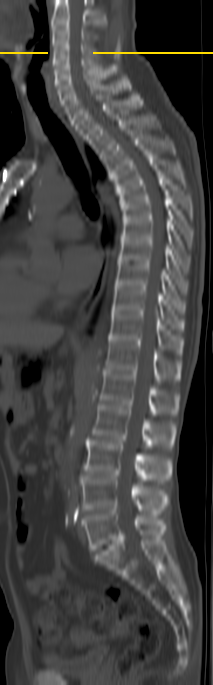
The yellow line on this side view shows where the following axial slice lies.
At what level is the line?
The line crosses the C4 vertebral body.
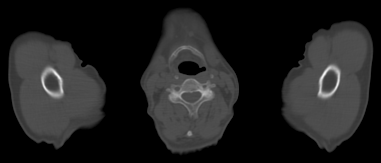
Axial CT, bone window.
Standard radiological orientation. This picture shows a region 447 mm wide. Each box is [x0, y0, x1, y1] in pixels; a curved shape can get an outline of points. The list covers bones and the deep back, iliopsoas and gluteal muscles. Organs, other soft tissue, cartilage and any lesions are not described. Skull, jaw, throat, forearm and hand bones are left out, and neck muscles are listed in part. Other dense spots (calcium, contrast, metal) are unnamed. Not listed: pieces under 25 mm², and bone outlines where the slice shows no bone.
C4 vertebra: [167, 78, 214, 117]. Left humerus: [318, 62, 340, 98]. Right humerus: [40, 65, 63, 97].